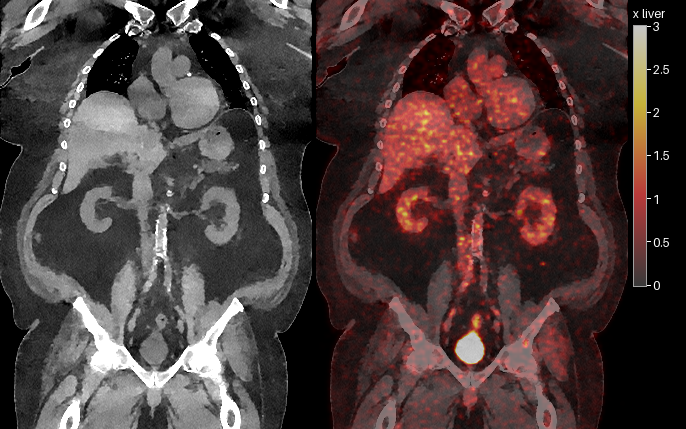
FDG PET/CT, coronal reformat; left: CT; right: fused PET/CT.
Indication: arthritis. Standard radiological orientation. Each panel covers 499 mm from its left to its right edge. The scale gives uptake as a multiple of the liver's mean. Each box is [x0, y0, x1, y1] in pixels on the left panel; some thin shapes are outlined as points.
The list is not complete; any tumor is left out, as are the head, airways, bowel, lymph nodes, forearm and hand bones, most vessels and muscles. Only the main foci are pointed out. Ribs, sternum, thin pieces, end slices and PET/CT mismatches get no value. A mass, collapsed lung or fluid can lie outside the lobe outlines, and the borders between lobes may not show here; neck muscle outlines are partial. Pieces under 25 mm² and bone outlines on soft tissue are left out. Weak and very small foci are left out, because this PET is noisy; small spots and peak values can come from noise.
The plane lies in the middle of the trunk.
Left adrenal gland at [189, 174, 203, 188]. Urinary bladder [140, 331, 167, 364]: peak over 3 x liver, where the scale ends. The gallbladder is at [86, 159, 106, 168], mean uptake 1.0 times the liver's. Left kidney [202, 185, 239, 243]: mean uptake 1.1 times the liver's. Right kidney [79, 185, 111, 232]: mean uptake 1.2 times the liver's. The liver is at [63, 90, 165, 192] and [180, 130, 203, 142], here 1.0 times the whole liver's mean. Left lower lobe: [230, 98, 245, 108]. Right middle lobe [86, 66, 130, 94]: mean uptake 0.2 times the liver's. Left upper lobe, [189, 31, 240, 99], mean uptake 0.2 times the liver's. Right upper lobe [93, 35, 137, 67]: mean uptake 0.2 times the liver's. Pancreas, [203, 160, 235, 172], mean uptake 0.4 times the liver's. Stomach [198, 124, 231, 160]: mean uptake 0.4 times the liver's. Myocardium, outline 188,75 201,75 213,81 220,99 215,117 210,122 196,128 183,128 173,122 171,117 169,100 178,117 188,123 195,123 203,119 213,107 213,95 206,84 198,80 189,84 180,84 178,82 180,78, mean uptake 0.5 times the liver's. Right atrium, [127, 73, 165, 119], mean uptake 0.8 times the liver's. Left ventricle, [168, 81, 212, 122], mean uptake 0.9 times the liver's. The aorta is at [151, 46, 173, 85] and [155, 205, 167, 250], mean uptake 0.8 times the liver's. The left iliac artery is at [161, 254, 170, 294] and [175, 305, 182, 318]. The right iliac artery is at outline 155,260 156,263 154,264 153,270 154,278 148,289 144,292 143,285 151,273 152,265 155,263 and [134, 308, 139, 315]. The left iliac vein is at [177, 320, 182, 332]. Right iliac vein: [127, 318, 135, 332]. Right common iliac vein at [144, 269, 149, 274]. The inferior vena cava is at [132, 164, 153, 229] and [140, 233, 151, 254] and [149, 120, 160, 138], mean uptake 0.8 times the liver's. Portal and splenic vein: [121, 150, 135, 164] and [197, 165, 204, 172]. Pulmonary artery [171, 55, 189, 74]: mean uptake 0.8 times the liver's. Left gluteus medius [232, 333, 248, 354]: mean uptake 0.6 times the liver's. The left gluteus minimus is at [220, 319, 237, 358], mean uptake 0.4 times the liver's. The right gluteus minimus is at [75, 318, 86, 342], mean uptake 0.2 times the liver's. The left iliopsoas is at [183, 269, 231, 343], mean uptake 0.2 times the liver's. The right iliopsoas is at [87, 268, 133, 343] and [83, 376, 93, 392], mean uptake 0.2 times the liver's. The left ilium, acetabulum and pubic bone are at outline 235,296 242,304 242,310 232,314 226,321 215,341 213,352 201,353 195,364 195,370 187,370 180,365 160,387 157,387 154,378 156,371 167,370 180,358 183,350 188,345 199,343 211,326 224,314 224,311 229,307, mean uptake 0.4 times the liver's. The right ilium, acetabulum and pubic bone are at outline 77,296 81,296 92,317 104,330 107,339 114,344 125,346 134,362 139,364 145,371 153,374 153,385 149,387 129,367 113,367 112,360 107,353 98,349 94,344 93,334 85,325 80,311 73,307 73,301, mean uptake 0.3 times the liver's. Left clavicle [168, 0, 197, 24]: mean uptake 0.5 times the liver's. Right clavicle [124, 0, 153, 25]: mean uptake 0.5 times the liver's. Left femur, outline 203,353 216,353 220,360 221,379 226,393 235,401 239,411 238,428 222,427 220,415 222,400 219,386 211,378 203,377 196,370 196,361, mean uptake 0.3 times the liver's. The right femur is at [58, 398, 79, 428] and [90, 349, 111, 373], mean uptake 0.2 times the liver's. The left humerus is at [271, 0, 286, 7]. Right humerus, [24, 0, 50, 29], mean uptake 0.3 times the liver's. Right ribs: [124, 24, 134, 34] and [110, 34, 118, 40] and [93, 49, 102, 58] and [82, 66, 90, 73] and [77, 83, 82, 92] and [69, 100, 75, 107] and [65, 119, 69, 127] and [61, 141, 65, 148] and [60, 163, 64, 170] and [51, 189, 55, 193]. The left ribs are at [190, 20, 201, 32] and [211, 34, 219, 39] and [226, 49, 232, 55] and [235, 65, 242, 73] and [243, 81, 248, 88] and [250, 98, 256, 104] and [255, 115, 260, 124] and [259, 141, 264, 148] and [260, 165, 264, 173] and [263, 194, 267, 202].
Increased uptake in or close to the left kidney lies at [229, 200, 231, 202]; peak uptake 2.2 times the liver's mean. On PET there is increased uptake at [97, 196, 99, 199], in or next to the right kidney (peak uptake 2.2 times the liver's mean).